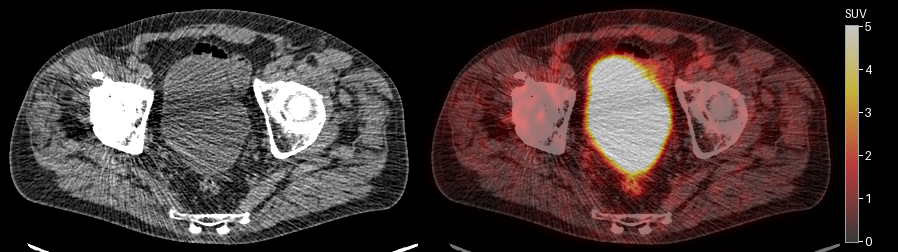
18F-FDG PET/CT, axial view; CT on the left, PET fused with CT on the right.
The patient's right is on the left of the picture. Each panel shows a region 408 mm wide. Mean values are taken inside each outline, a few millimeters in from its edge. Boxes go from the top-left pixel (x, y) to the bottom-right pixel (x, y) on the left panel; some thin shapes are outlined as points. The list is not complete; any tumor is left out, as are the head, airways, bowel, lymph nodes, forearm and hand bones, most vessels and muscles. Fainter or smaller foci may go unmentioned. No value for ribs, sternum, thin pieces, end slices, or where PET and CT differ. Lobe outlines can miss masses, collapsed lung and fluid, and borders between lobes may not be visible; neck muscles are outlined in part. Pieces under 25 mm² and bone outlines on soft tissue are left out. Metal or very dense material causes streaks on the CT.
The slice passes through the pelvis.
On this slice:
- Urinary bladder: (168, 78) to (245, 129) and (178, 67) to (192, 81) and (167, 76) to (171, 87); peak over SUV 5, where the scale ends
- Left external iliac or femoral artery: (279, 55) to (292, 67)
- Right external iliac or femoral artery: (127, 56) to (138, 67)
- Left external iliac or femoral vein: (264, 61) to (278, 78)
- Right external iliac or femoral vein: (138, 64) to (152, 78)
- Left gluteus maximus: (259, 158) to (378, 223); SUVmean about 0.6
- Right gluteus maximus: (44, 153) to (166, 223); SUVmean about 0.6
- Left gluteus medius: outline (362, 101) (377, 102) (383, 112) (378, 143) (365, 149) (360, 160) (349, 163) (328, 161) (305, 169) (312, 162) (324, 161) (344, 140); SUVmean about 0.7
- Right gluteus medius: (30, 95) to (77, 154) and (102, 161) to (117, 169); SUVmean about 0.8
- Left gluteus minimus: outline (344, 93) (354, 95) (351, 115) (331, 143) (317, 154) (308, 154) (338, 111); SUVmean about 0.7
- Left iliopsoas: (281, 56) to (343, 81); SUVmean about 0.8
- Right iliopsoas: (76, 53) to (133, 80); SUVmean about 0.8
- Left ilium and acetabulum: (253, 78) to (324, 158); SUVmean about 0.7
- Right hip bone: (90, 72) to (152, 154); SUVmean about 0.8
- Sacrum: (170, 209) to (249, 234); SUVmean about 0.8
- Left femur: (287, 96) to (312, 119)
- Right femur: (102, 95) to (122, 120)
On PET there is increased uptake at (166, 57) to (247, 164), in or next to the urinary bladder (peak over SUV 5, where the scale ends).
There is increased uptake at (196, 158) to (231, 173) (peak over SUV 5, where the scale ends).